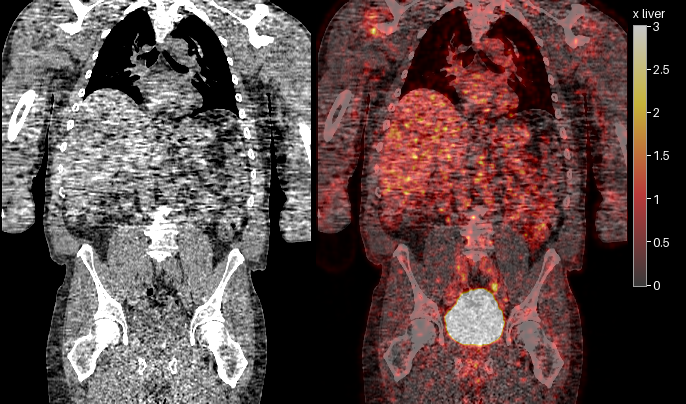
PET/CT with FDG, coronal reformat; CT on the left, PET fused with CT on the right.
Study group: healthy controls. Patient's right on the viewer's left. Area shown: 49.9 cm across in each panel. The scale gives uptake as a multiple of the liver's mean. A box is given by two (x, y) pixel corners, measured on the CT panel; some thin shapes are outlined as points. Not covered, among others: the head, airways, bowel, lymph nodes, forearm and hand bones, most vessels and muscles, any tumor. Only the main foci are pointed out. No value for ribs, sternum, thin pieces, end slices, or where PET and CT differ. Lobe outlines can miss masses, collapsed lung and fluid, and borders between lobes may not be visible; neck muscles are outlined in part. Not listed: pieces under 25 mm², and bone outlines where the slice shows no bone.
The plane lies in the middle of the trunk.
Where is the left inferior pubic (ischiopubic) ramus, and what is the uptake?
At (168, 357)-(176, 374); mean uptake 0.7 times the liver's.
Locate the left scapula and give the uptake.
Outline (213, 3) (229, 10) (239, 18) (248, 18) (257, 3) (265, 4) (268, 10) (267, 15) (257, 23) (255, 31) (258, 35) (271, 37) (270, 43) (260, 47) (253, 46) (249, 41) (246, 26) (228, 12) (213, 5); mean uptake 0.4 times the liver's.
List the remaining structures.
Right ilium and acetabulum: outline (83, 243) (87, 243) (90, 246) (93, 256) (93, 268) (100, 282) (109, 295) (119, 303) (123, 313) (123, 320) (126, 323) (126, 340) (128, 341) (126, 344) (122, 342) (122, 334) (114, 325) (109, 322) (97, 322) (94, 318) (98, 309) (96, 284) (82, 258) (77, 255); mean uptake 0.4 times the liver's
Urinary bladder: (132, 312)-(184, 336); peak over 3 x liver, where the scale ends
Right iliopsoas: (94, 218)-(142, 299); mean uptake 0.2 times the liver's
Left ilium and acetabulum: outline (232, 249) (237, 249) (243, 260) (231, 272) (221, 293) (218, 309) (223, 319) (222, 324) (207, 322) (203, 327) (197, 327) (193, 334) (194, 343) (191, 344) (190, 323) (197, 307) (201, 306) (212, 295) (222, 279) (228, 256); mean uptake 0.5 times the liver's
Right gluteus medius: (63, 261)-(85, 339); mean uptake 0.3 times the liver's
Right upper lobe: (94, 10)-(153, 69); mean uptake 0.2 times the liver's
Left lower lobe: (192, 101)-(237, 116)
Left iliac vein: outline (169, 256) (175, 259) (180, 275) (180, 283) (184, 285) (184, 289) (189, 293) (189, 308) (185, 308) (183, 305) (181, 291) (177, 283) (166, 271) (164, 263); mean uptake 0.8 times the liver's
Right gluteus minimus: (80, 272)-(97, 331); mean uptake 0.3 times the liver's
Spleen: (236, 138)-(242, 150)
Left ribs: outline (190, 1) (197, 10) (204, 13) (208, 21) (185, 9) (185, 6) and (175, 13)-(181, 19) and (218, 37)-(226, 44) and (227, 57)-(231, 63) and (232, 75)-(236, 84) and (235, 94)-(240, 100) and (239, 110)-(243, 118) and (244, 127)-(248, 137) and (249, 149)-(253, 159) and (251, 170)-(254, 178) and (247, 195)-(252, 205)
Left gluteus minimus: (221, 283)-(236, 336); mean uptake 0.3 times the liver's
Left adrenal gland: (175, 161)-(186, 172)
Right iliac artery: (132, 283)-(135, 289)
Left gluteus medius: (232, 265)-(250, 336); mean uptake 0.3 times the liver's
Left iliopsoas: (175, 212)-(226, 303); mean uptake 0.2 times the liver's
Left gluteus maximus: (232, 400)-(235, 403)
Aorta: (154, 126)-(174, 202) and (171, 41)-(187, 58); mean uptake 0.8 times the liver's
Left kidney: (211, 198)-(221, 205)
Right iliac vein: outline (143, 255) (148, 256) (149, 262) (140, 280) (138, 298) (135, 300) (134, 305) (130, 305) (129, 296) (138, 279) (141, 256); mean uptake 0.9 times the liver's
Left upper lobe: (172, 16)-(235, 103); mean uptake 0.3 times the liver's
Vertebrae (parts of 7 levels): (152, 0)-(187, 17) and (153, 15)-(172, 30) and (155, 29)-(167, 41) and (158, 206)-(165, 208) and (147, 209)-(172, 229) and (144, 230)-(177, 248) and (149, 252)-(170, 261); mean uptake 0.6 times the liver's
Pulmonary artery: (181, 56)-(194, 66) and (132, 64)-(145, 74); mean uptake 1.0 times the liver's
Pancreas: (180, 148)-(202, 161); mean uptake 0.6 times the liver's
Right humerus: (7, 89)-(34, 142); mean uptake 0.3 times the liver's
Inferior vena cava: (133, 120)-(151, 205) and (147, 107)-(154, 116); mean uptake 0.7 times the liver's
Right femur: (68, 319)-(118, 381); mean uptake 0.2 times the liver's
Right kidney: (109, 203)-(115, 211)
Right scapula: outline (68, 0) (79, 0) (85, 6) (104, 0) (94, 5) (86, 13) (82, 18) (79, 30) (69, 36) (60, 25) (61, 23) (75, 22) (77, 19) (76, 13); mean uptake 0.4 times the liver's
Right lower lobe: outline (100, 83) (135, 86) (142, 103) (135, 103) (125, 93) (111, 88) (94, 90) (83, 99) (87, 86) (99, 85)
Right ribs: (124, 0)-(148, 12) and (148, 10)-(154, 18) and (101, 29)-(109, 37) and (93, 51)-(97, 59) and (85, 70)-(90, 78) and (79, 89)-(83, 94) and (72, 104)-(78, 110) and (68, 120)-(72, 128) and (60, 142)-(64, 151) and (59, 164)-(62, 172) and (59, 187)-(64, 195)
Liver: (63, 91)-(145, 200) and (149, 132)-(154, 140); mean uptake on this slice 1.1 times the whole liver's mean
Left femur: (198, 322)-(246, 387); mean uptake 0.3 times the liver's
Right inferior pubic (ischiopubic) ramus: (138, 357)-(145, 374)
Left atrium: (143, 75)-(182, 104); mean uptake 0.9 times the liver's
Myocardium: (179, 92)-(199, 112); mean uptake 1.0 times the liver's
Stomach: (175, 124)-(215, 147); mean uptake 0.8 times the liver's
Left humerus: (299, 121)-(310, 157); mean uptake 0.2 times the liver's
Right middle lobe: (88, 67)-(132, 85); mean uptake 0.3 times the liver's
Left iliac artery: (185, 285)-(189, 290)
Increased uptake in or close to the urinary bladder lies at (129, 284)-(187, 344); peak over 3 x liver, where the scale ends. The bladder's uptake reaches beyond its CT outline.
A focus of increased uptake lies at the level of the chest, 17 cm right of the midline, next to the right scapula, at (52, 26)-(61, 34); peak uptake 2.6 times the liver's mean.